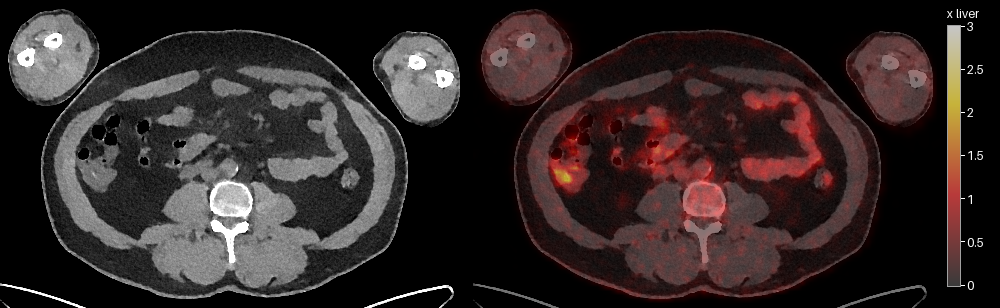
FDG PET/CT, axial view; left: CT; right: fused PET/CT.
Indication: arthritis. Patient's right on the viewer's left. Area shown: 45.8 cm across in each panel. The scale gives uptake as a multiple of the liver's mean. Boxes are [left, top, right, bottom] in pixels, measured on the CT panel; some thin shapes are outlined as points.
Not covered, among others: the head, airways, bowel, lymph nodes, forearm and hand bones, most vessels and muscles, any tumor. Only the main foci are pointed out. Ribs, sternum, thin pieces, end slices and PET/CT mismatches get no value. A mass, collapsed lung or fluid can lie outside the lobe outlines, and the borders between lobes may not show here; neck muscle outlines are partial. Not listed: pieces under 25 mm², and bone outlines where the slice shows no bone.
Abdomen.
On this slice:
Aorta: [219, 159, 238, 177]; mean uptake 0.6 times the liver's
Inferior vena cava: [202, 169, 218, 180]
Left deep back muscles: [237, 233, 303, 282]; mean uptake 0.2 times the liver's
Right deep back muscles: [157, 233, 226, 281]; mean uptake 0.2 times the liver's
Left psoas: [252, 183, 291, 222]; mean uptake 0.1 times the liver's
Right psoas: [164, 183, 206, 221]; mean uptake 0.2 times the liver's
Vertebra: [208, 181, 252, 217] and outline 213,222 217,222 227,230 233,230 241,224 247,225 246,232 239,232 233,238 232,250 235,260 232,264 228,261 230,255 227,239 218,230 213,230 211,227; mean uptake 0.7 times the liver's